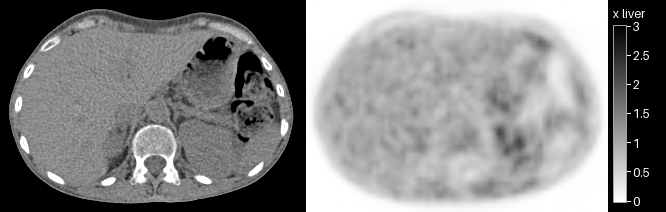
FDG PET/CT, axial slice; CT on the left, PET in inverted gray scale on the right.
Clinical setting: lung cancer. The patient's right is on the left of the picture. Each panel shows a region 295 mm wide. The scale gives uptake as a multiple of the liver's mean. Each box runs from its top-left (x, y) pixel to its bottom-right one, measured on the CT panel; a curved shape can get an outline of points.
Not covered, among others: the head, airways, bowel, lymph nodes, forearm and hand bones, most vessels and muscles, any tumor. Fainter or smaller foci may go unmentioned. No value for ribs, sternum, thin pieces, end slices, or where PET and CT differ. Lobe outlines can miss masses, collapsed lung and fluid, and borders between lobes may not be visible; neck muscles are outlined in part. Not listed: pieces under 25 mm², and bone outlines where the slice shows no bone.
The slice passes through the abdomen.
The left adrenal gland is at (175, 111) to (187, 117). The right adrenal gland is at (121, 125) to (126, 137). The left kidney is at (184, 123) to (234, 160), mean uptake 1.7 times the liver's. Right kidney: (108, 135) to (120, 154). Liver, (22, 29) to (210, 181), here 1.0 times the whole liver's mean. Spleen at outline (268, 128) (277, 132) (274, 148) (255, 164) (243, 170) (221, 173) (204, 170) (208, 163) (226, 166) (228, 161) (238, 156) (241, 148). The stomach is at (179, 35) to (237, 108), mean uptake 1.1 times the liver's. Aorta (147, 100) to (169, 120): mean uptake 0.9 times the liver's. The inferior vena cava is at (116, 103) to (140, 124), mean uptake 0.9 times the liver's. Left deep back muscles, (162, 178) to (206, 201), mean uptake 1.2 times the liver's. The right deep back muscles are at (96, 182) to (150, 201), mean uptake 1.1 times the liver's. Vertebrae (parts of two levels) (131, 125) to (180, 184) and (165, 175) to (170, 181): mean uptake 1.1 times the liver's. The right ribs are at (42, 38) to (58, 50) and (25, 65) to (33, 76) and (16, 97) to (21, 110) and (21, 135) to (27, 151) and (47, 172) to (63, 182) and (102, 178) to (114, 185). Left ribs at (262, 58) to (271, 68) and (276, 85) to (283, 94) and (281, 120) to (287, 134) and (248, 161) to (263, 174) and (196, 176) to (210, 184).
On PET there is increased uptake at (210, 139) to (215, 146), in or next to the left kidney (peak uptake 2.2 times the liver's mean).